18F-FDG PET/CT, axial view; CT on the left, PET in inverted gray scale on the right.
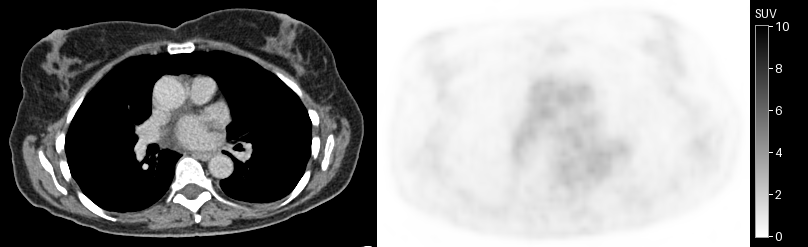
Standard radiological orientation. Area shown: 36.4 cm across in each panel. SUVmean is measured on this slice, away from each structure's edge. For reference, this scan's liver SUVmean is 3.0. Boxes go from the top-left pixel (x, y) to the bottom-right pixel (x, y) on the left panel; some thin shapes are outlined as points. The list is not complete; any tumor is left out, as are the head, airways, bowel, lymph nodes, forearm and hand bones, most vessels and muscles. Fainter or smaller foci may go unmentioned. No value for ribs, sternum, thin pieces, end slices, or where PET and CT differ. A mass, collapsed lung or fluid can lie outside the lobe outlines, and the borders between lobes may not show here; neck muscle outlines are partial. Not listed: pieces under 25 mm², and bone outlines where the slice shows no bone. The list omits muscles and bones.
Chest.
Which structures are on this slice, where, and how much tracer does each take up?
Left lower lobe (221, 140) to (311, 202): SUVmean about 0.7, well below the liver. The right lower lobe is at (69, 150) to (180, 211), SUVmean about 0.8, well below the liver. Right middle lobe: (102, 123) to (137, 151). The left upper lobe is at (181, 52) to (311, 143), SUVmean about 0.5, well below the liver. Right upper lobe (65, 55) to (181, 162): SUVmean about 0.5, well below the liver. The left atrium is at (178, 118) to (206, 145), SUVmean about 2.2, below the liver. The aorta is at (153, 77) to (185, 108) and (209, 153) to (232, 179), SUVmean about 2.3, below the liver. Pulmonary artery, (189, 77) to (215, 105) and (139, 133) to (158, 145), SUVmean about 2.0, below the liver.